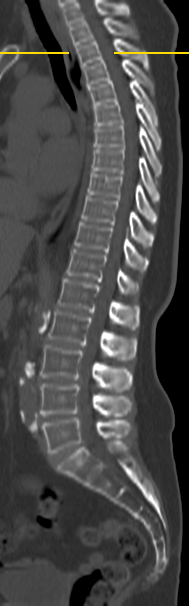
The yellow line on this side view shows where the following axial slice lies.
Level: T3.
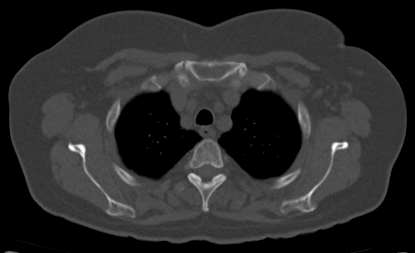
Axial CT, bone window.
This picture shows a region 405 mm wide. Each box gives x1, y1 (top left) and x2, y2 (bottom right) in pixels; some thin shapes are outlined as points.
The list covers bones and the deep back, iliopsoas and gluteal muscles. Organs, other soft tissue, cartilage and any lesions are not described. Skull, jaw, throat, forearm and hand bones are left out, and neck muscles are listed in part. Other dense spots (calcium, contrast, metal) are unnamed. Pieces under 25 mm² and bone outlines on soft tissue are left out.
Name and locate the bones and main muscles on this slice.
T3 at x1=190 y1=140 x2=223 y2=168 and outline 222,175 226,179 213,189 207,198 207,210 204,210 201,192 188,177 200,178 207,183 214,177. Part of T4 at x1=188 y1=174 x2=200 y2=177. The left rib 1 is at x1=257 y1=76 x2=275 y2=88. Left rib 2: x1=298 y1=104 x2=309 y2=137. The left rib 3 is at x1=273 y1=169 x2=300 y2=188. The right rib 1 is at x1=141 y1=77 x2=161 y2=90. Right rib 2 at x1=107 y1=103 x2=119 y2=131. The right rib 3 is at x1=114 y1=166 x2=138 y2=185. Sternum at x1=184 y1=61 x2=238 y2=80. The right clavicle is at x1=176 y1=72 x2=189 y2=86. The left scapula is at outline 336,141 345,141 347,147 334,154 329,173 312,194 314,208 302,211 285,206 284,201 305,194 322,178 330,162 331,144. The right scapula is at outline 70,143 85,146 89,173 109,196 130,206 132,215 112,215 106,211 106,197 86,175 82,159 69,149. Left paraspinal muscles at x1=213 y1=186 x2=244 y2=210. The right paraspinal muscles are at x1=167 y1=186 x2=200 y2=208.